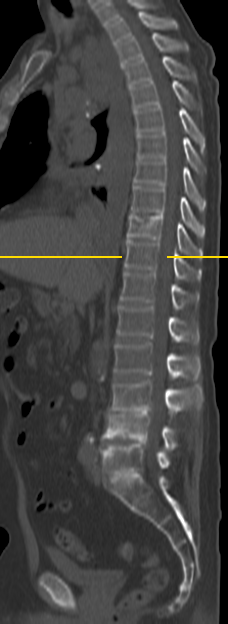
The yellow line on this side view shows where the following axial slice lies.
The line runs through the body of T11.
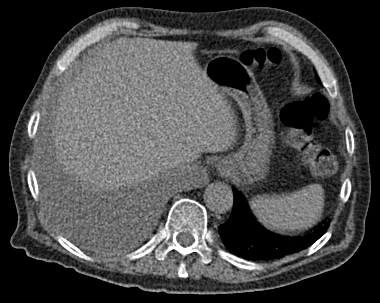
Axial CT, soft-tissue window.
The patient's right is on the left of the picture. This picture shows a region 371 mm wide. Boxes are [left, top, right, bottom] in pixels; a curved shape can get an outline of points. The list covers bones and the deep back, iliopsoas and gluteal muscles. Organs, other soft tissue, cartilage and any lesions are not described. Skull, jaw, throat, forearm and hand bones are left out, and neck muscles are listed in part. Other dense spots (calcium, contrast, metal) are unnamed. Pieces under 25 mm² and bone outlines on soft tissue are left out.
[{"structure": "part of T10", "location": "[179, 264, 186, 277]"}, {"structure": "T11 vertebra", "location": "[154, 199, 210, 263]"}, {"structure": "left 7th rib", "location": "[324, 80, 336, 93]"}, {"structure": "left 8th rib", "location": "[346, 128, 352, 152]"}, {"structure": "left 9th rib", "location": "[341, 179, 349, 201]"}, {"structure": "left 10th rib", "location": "[309, 231, 331, 253]"}, {"structure": "left 11th rib", "location": "[219, 251, 262, 269] and [207, 233, 211, 241]"}, {"structure": "right 8th rib", "location": "[29, 111, 38, 135]"}, {"structure": "right 9th rib", "location": "[27, 170, 37, 196]"}, {"structure": "right 10th rib", "location": "[58, 236, 89, 258]"}, {"structure": "right 11th rib", "location": "[127, 231, 163, 258]"}, {"structure": "left deep back muscles", "location": "[189, 257, 242, 280]"}, {"structure": "right deep back muscles", "location": "[130, 254, 177, 275]"}]